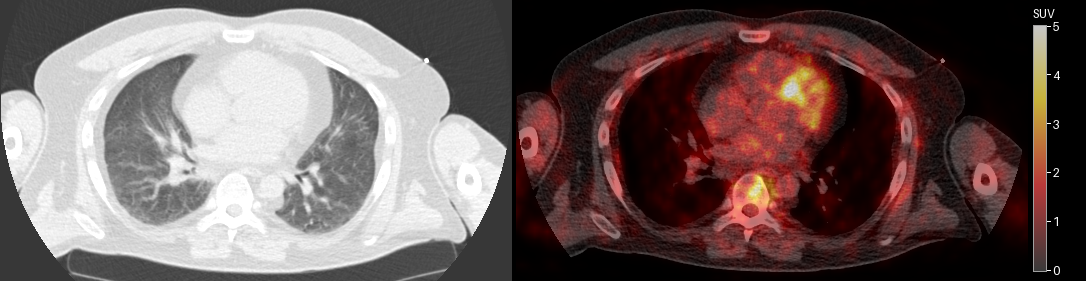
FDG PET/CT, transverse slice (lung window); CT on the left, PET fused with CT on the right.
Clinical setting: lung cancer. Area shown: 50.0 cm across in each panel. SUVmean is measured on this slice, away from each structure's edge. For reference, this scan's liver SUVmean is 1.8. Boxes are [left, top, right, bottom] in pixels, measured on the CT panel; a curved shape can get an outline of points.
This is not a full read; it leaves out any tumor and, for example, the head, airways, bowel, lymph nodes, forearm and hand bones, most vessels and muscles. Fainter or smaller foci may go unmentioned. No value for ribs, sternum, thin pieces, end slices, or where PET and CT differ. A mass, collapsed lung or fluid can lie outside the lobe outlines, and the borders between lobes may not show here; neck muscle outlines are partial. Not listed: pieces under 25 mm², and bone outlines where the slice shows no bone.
The slice passes through the chest.
The left lower lobe is at [275, 147, 374, 234], SUVmean 0.4, well below the liver. The right lower lobe is at [103, 141, 211, 226], SUVmean 0.4, well below the liver. The right middle lobe is at [103, 55, 196, 160], SUVmean 0.5, well below the liver. The left upper lobe is at [298, 68, 377, 164], SUVmean 0.3, well below the liver. Right upper lobe: [152, 59, 170, 67]. The myocardium is at [251, 68, 310, 134], SUVmean 3.0, above the liver. Left atrium, [214, 121, 287, 161], SUVmean 1.5, below the liver. Right atrium, [183, 85, 228, 135], SUVmean 1.1, below the liver. Left ventricle, [248, 84, 296, 129], SUVmean 2.0, similar to the liver. Right ventricle, [214, 50, 282, 98], SUVmean 1.3, below the liver. Aorta [260, 175, 283, 198] and [231, 102, 243, 120]: SUVmean 1.3, below the liver. Left deep back muscles [237, 229, 283, 254]: SUVmean 0.9. The right deep back muscles are at [188, 225, 227, 252], SUVmean 0.8. Left humerus [457, 163, 480, 195]: SUVmean 1.0. The right humerus is at [3, 127, 21, 157], SUVmean 1.1. The right scapula is at [75, 213, 103, 237], SUVmean 0.5. Sternum: [223, 30, 252, 41]. Vertebrae (parts of two levels), [197, 173, 265, 232] and [229, 230, 236, 240], SUVmean 2.4. The right ribs are at [118, 58, 148, 77] and [89, 90, 105, 109] and [83, 124, 91, 147] and outline 91,162 96,165 105,187 106,201 114,212 95,188 89,172 and [207, 199, 214, 210]. Left ribs: [318, 55, 348, 74] and [368, 85, 385, 106] and [386, 119, 394, 143] and [374, 162, 388, 201] and [255, 203, 259, 212].
There is a focus of increased uptake in the chest, left of the midline, next to the spine and the aorta (peak SUV 3.4 in this picture), at [240, 174, 257, 204]. At the edge of a vertebra, degenerative change or muscle can take up FDG; infection, inflammation or a tumor can look the same.